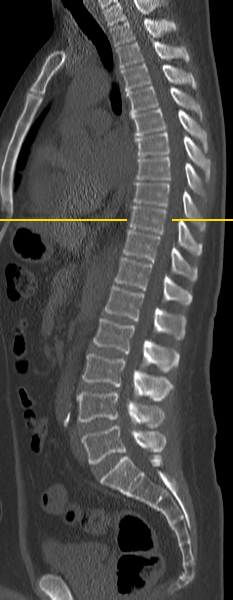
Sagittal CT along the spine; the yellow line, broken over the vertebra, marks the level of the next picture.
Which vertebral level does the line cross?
The slice is at T10.
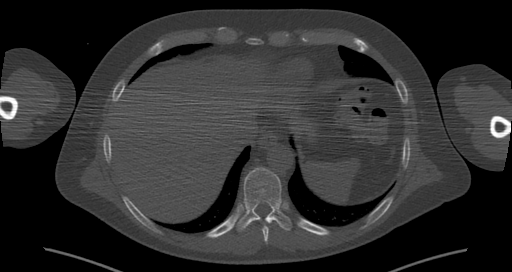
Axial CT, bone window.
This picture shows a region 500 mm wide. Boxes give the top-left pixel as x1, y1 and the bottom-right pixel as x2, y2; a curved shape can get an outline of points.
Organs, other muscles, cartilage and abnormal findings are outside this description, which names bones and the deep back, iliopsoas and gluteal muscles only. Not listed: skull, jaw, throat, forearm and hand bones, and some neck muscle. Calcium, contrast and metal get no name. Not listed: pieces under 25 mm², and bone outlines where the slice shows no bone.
On this slice:
- Part of T9: x1=261 y1=226 x2=268 y2=240
- T10 vertebra: x1=237 y1=167 x2=291 y2=229
- Left 6th rib: x1=358 y1=41 x2=367 y2=51
- Left 7th rib: x1=395 y1=80 x2=407 y2=103
- Left 8th rib: x1=403 y1=138 x2=408 y2=168
- Left 9th rib: x1=360 y1=197 x2=391 y2=228
- Left 10th rib: x1=297 y1=218 x2=328 y2=234 and x1=282 y1=203 x2=287 y2=210
- Right 6th rib: x1=147 y1=46 x2=157 y2=54
- Right 7th rib: x1=112 y1=80 x2=123 y2=100
- Right 8th rib: x1=103 y1=135 x2=111 y2=162
- Right 9th rib: x1=123 y1=197 x2=162 y2=234
- Right 10th rib: outline 240,204 243,206 243,211 229,230 219,236 206,236 228,220
- Sternum: x1=247 y1=38 x2=261 y2=44
- Left humerus: x1=489 y1=115 x2=510 y2=138
- Right humerus: x1=0 y1=95 x2=18 y2=120
- Left deep back muscles: x1=271 y1=226 x2=319 y2=248
- Right deep back muscles: x1=217 y1=226 x2=262 y2=249